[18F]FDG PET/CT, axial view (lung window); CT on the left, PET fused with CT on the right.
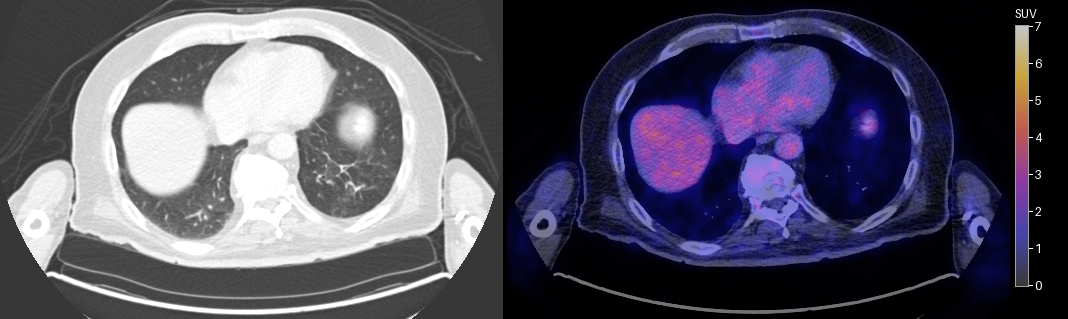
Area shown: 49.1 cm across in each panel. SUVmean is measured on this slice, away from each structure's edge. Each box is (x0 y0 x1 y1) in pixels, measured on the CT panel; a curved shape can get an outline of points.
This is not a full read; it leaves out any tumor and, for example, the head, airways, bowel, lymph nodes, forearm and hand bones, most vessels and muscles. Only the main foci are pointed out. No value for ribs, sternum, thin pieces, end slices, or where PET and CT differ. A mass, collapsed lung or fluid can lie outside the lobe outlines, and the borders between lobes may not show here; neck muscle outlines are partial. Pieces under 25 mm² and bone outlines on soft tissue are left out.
Level of the lung bases and upper abdomen.
The liver is at (123 106 204 190), SUVmean 2.7. Left lower lobe, (295 93 402 218), SUVmean 0.7. The right lower lobe is at outline 123,116 120,136 128,170 151,193 173,193 190,183 202,165 206,146 231,145 238,140 247,140 247,145 234,157 231,165 228,190 233,210 219,232 204,239 178,238 160,229 135,207 121,182 112,138 112,120, SUVmean 0.8. The right middle lobe is at (114 42 244 119), SUVmean 0.4. The left upper lobe is at outline 282,36 321,37 342,46 376,66 393,92 366,96 345,107 322,110 334,81 334,69 323,54 310,45 271,39, SUVmean 0.5. The myocardium is at outline 295,45 316,49 327,71 324,102 311,118 302,122 285,119 307,108 317,92 317,63 307,52 297,50 291,53 282,62 264,105 257,102 258,88 269,66 285,49, SUVmean 1.3. The left atrium is at (257 108 282 125). Right atrium, (205 85 254 132), SUVmean 2.3. The left ventricle is at (265 51 317 118), SUVmean 1.9. Right ventricle (226 48 284 102): SUVmean 1.9. Aorta, (268 133 296 158), SUVmean 2.4. The inferior vena cava is at (217 126 245 142). Left deep back muscles, (282 214 319 236), SUVmean 0.9. The right deep back muscles are at (232 222 271 245), SUVmean 1.0. Left humerus (463 216 482 243): SUVmean 1.1. Right humerus (23 209 48 238): SUVmean 0.5. Sternum: (230 23 270 39). The vertebrae (parts of three levels) are at (235 156 287 201) and (277 200 288 210) and (251 206 288 225) and (252 208 267 212) and (277 228 281 236). The right ribs are at (152 43 174 61) and (109 82 127 112) and (106 140 117 173) and (123 200 147 230) and (238 202 251 226) and (175 242 213 253). Left ribs at (334 32 362 55) and (386 69 402 95) and (403 116 411 142) and (397 160 408 188) and outline 292,188 296,197 314,212 320,218 320,221 305,215 290,201 289,191 and outline 380,208 387,208 387,210 376,221 354,232 353,230 345,230 362,217.